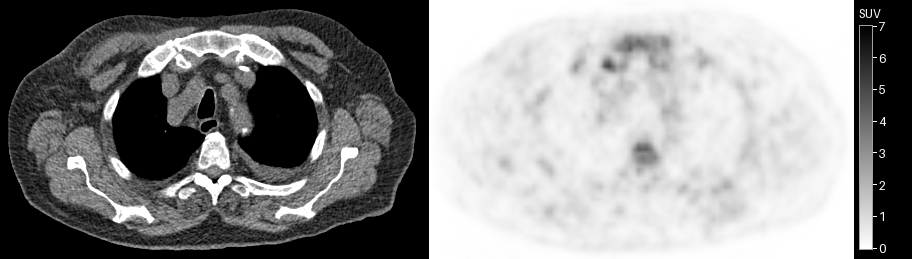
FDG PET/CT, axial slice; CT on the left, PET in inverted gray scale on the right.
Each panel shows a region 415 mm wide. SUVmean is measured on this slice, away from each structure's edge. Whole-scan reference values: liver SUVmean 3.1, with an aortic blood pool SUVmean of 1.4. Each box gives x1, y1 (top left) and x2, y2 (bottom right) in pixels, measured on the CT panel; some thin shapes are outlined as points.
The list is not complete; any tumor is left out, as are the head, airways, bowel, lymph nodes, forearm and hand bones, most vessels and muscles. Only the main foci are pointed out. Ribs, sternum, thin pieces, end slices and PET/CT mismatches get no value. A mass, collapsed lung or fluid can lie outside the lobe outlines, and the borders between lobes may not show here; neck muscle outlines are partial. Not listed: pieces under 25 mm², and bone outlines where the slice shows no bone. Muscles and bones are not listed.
The slice passes through the chest.
| Structure | Location | Uptake |
|---|---|---|
| left upper lobe | x1=239 y1=67 x2=316 y2=167 | SUVmean about 0.5, well below the liver |
| right upper lobe | x1=114 y1=78 x2=204 y2=178 | SUVmean about 0.5, well below the liver |
| aorta | x1=234 y1=110 x2=248 y2=129 | - |